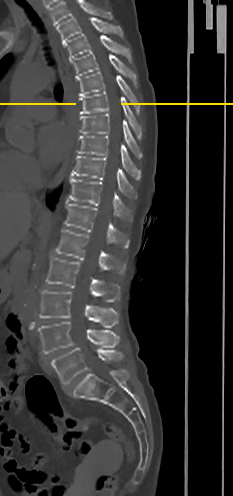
The yellow line on this side view shows where the following axial slice lies.
Level: T7.
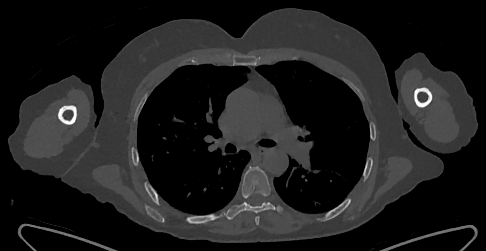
Transverse CT slice, bone window.
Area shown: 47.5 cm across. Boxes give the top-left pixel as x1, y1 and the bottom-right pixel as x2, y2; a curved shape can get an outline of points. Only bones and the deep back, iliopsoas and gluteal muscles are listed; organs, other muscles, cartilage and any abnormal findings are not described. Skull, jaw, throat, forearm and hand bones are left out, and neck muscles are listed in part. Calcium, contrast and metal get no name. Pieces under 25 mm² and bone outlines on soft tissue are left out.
Labeled structures:
Part of T6: x1=256 y1=217 x2=260 y2=225
T7 vertebra: x1=241 y1=167 x2=270 y2=196 and x1=227 y1=203 x2=273 y2=218
Left 4th rib: x1=344 y1=80 x2=363 y2=100
Left 5th rib: x1=370 y1=123 x2=376 y2=140
Left 6th rib: x1=363 y1=158 x2=371 y2=180
Left 7th rib: x1=315 y1=200 x2=349 y2=221
Right 4th rib: x1=133 y1=95 x2=146 y2=120
Right 5th rib: x1=132 y1=148 x2=138 y2=167
Right 6th rib: x1=146 y1=183 x2=160 y2=205
Right 7th rib: x1=187 y1=210 x2=227 y2=222
Sternum: x1=230 y1=55 x2=257 y2=65
Left humerus: x1=414 y1=87 x2=433 y2=107
Right humerus: x1=58 y1=104 x2=77 y2=124
Right scapula: x1=148 y1=208 x2=163 y2=221
Left deep back muscles: x1=263 y1=212 x2=291 y2=227
Right deep back muscles: x1=221 y1=212 x2=252 y2=228